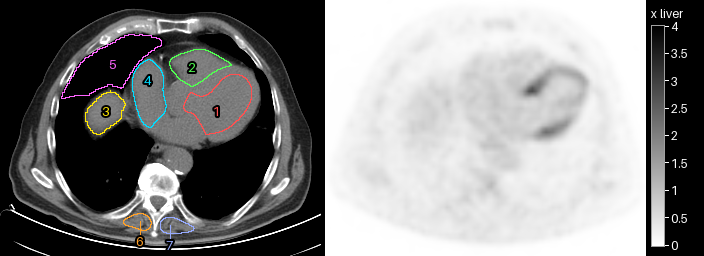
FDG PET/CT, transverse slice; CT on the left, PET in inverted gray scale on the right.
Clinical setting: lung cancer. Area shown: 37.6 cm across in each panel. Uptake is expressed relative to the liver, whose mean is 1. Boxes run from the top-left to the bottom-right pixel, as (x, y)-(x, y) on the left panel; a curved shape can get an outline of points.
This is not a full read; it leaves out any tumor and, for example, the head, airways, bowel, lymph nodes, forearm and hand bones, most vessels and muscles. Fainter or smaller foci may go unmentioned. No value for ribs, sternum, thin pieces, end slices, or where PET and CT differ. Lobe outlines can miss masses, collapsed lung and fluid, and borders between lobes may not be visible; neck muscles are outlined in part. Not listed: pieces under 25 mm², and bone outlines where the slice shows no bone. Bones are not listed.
Level of the lung bases and upper abdomen.
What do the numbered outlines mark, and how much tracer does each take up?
1: left ventricle, about 0.8 x liver
2: right ventricle, about 0.7 x liver
3: liver
4: right atrium, about 0.7 x liver
5: middle lobe of the right lung, about 0.2 x liver
6: right paraspinal muscles, about 0.5 x liver
7: left paraspinal muscles, about 0.4 x liver
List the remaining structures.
Lower lobe of the left lung: (181, 130)-(273, 219); about 0.3 x liver
Lower lobe of the right lung: (56, 96)-(152, 210); about 0.3 x liver
Upper lobe of the left lung: (245, 70)-(274, 132) and outline (216, 34) (227, 35) (250, 57) (253, 64) (249, 65) (227, 48) (217, 46) (204, 38) (206, 35)
Heart muscle: outline (230, 66) (243, 68) (255, 77) (260, 91) (259, 102) (254, 114) (239, 132) (225, 140) (211, 141) (206, 135) (228, 129) (245, 113) (252, 99) (252, 86) (242, 74) (229, 73) (205, 94) (197, 94) (192, 88) (218, 70); about 1.8 x liver
Left atrium: (156, 113)-(204, 142); about 0.8 x liver
Aorta: (163, 147)-(192, 173); about 0.7 x liver